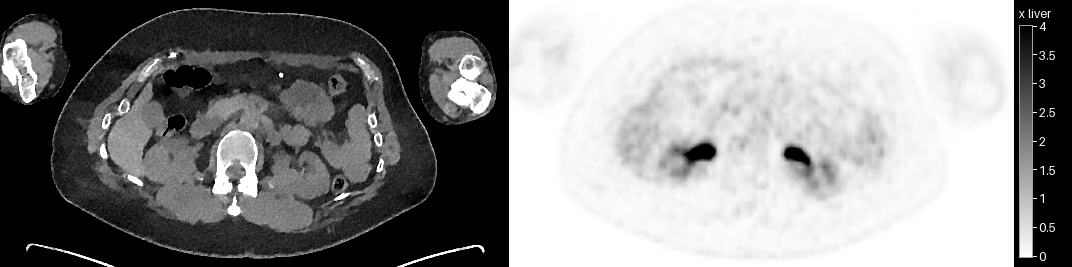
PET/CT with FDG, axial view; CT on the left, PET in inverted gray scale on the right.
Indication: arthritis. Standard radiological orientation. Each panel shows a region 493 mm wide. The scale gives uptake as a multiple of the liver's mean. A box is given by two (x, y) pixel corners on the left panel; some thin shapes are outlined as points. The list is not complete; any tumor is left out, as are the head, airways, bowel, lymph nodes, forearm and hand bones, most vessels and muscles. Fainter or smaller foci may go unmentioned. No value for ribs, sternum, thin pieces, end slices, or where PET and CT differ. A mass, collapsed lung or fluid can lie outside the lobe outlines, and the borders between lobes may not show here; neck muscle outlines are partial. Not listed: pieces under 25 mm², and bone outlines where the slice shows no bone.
The slice passes through the abdomen.
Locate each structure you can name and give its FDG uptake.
The gallbladder is at (141, 102)-(163, 125), mean uptake 0.7 times the liver's. The left kidney is at (273, 152)-(329, 197), mean uptake 1.3 times the liver's. Right kidney, (144, 140)-(194, 182), mean uptake 1.5 times the liver's. Liver, (107, 85)-(151, 176), here 1.0 times the whole liver's mean. Pancreas: (209, 97)-(251, 113). Stomach, (284, 82)-(331, 120), mean uptake 0.4 times the liver's. Aorta (239, 111)-(258, 128): mean uptake 0.7 times the liver's. Inferior vena cava at (212, 109)-(231, 125). Left deep back muscles, (243, 189)-(308, 229), mean uptake 0.2 times the liver's. Right deep back muscles, (160, 186)-(227, 220), mean uptake 0.1 times the liver's. The right psoas is at (209, 156)-(214, 168). Left humerus at (450, 91)-(467, 105). Right humerus (3, 39)-(37, 101): mean uptake 0.1 times the liver's. Vertebrae (parts of two levels) (212, 132)-(260, 196) and (221, 181)-(231, 193) and (239, 181)-(248, 193) and (229, 201)-(238, 214): mean uptake 0.6 times the liver's. Right ribs at (118, 99)-(130, 112) and (103, 113)-(110, 128) and (100, 144)-(106, 157) and (127, 175)-(142, 185). Left ribs: (368, 113)-(376, 126) and (374, 133)-(380, 145) and (377, 159)-(384, 171) and (335, 193)-(348, 199).
On PET there is increased uptake at (274, 145)-(303, 176) and (313, 164)-(319, 169), in or next to the left kidney (brightest of these: peak above 4 times the liver's mean, the top of the scale). Increased uptake in or close to the right kidney lies at (163, 141)-(207, 174); peak above 4 times the liver's mean, the top of the scale.